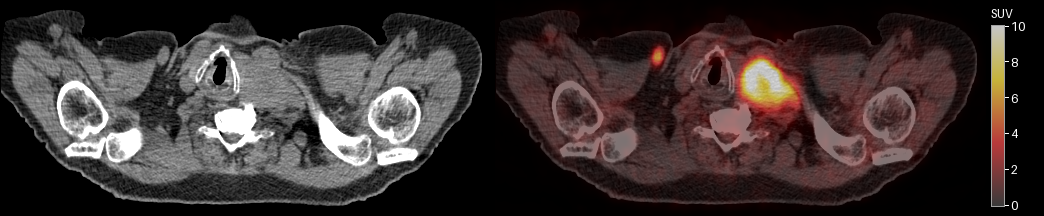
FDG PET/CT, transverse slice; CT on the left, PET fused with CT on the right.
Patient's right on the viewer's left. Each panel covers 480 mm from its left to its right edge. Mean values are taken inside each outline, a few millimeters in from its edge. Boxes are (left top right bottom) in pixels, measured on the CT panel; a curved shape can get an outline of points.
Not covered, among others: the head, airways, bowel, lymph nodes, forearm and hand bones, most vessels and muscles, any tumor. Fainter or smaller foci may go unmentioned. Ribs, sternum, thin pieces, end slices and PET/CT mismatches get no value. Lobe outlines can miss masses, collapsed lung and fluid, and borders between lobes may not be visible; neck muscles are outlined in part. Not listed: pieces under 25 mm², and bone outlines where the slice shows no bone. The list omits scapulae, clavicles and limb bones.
Level of the lower cervical spine.
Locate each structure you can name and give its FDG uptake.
| Structure | Location | Uptake |
|---|---|---|
| left paraspinal muscles (part) | (240 144 271 170) | mean SUV 0.9 |
| right paraspinal muscles (part) | (192 140 223 167) | mean SUV 0.8 |
| cervical vertebrae (parts of two levels) | (215 107 252 131) and outline 250,116 254,118 250,132 271,130 272,135 244,141 230,151 226,144 235,145 244,137 244,132 239,134 236,130 241,129 and (215 118 223 131) and (198 127 221 140) | - |
An area of increased uptake lies at the level of the lower neck, left of the midline, in front of the spine, covering (243 55 304 113); peak above the display maximum of SUV 10. Focal uptake at the level of the lower neck, over 4 cm in front of the spine, right of the midline, at (157 48 167 64): SUV up to 6.1 here.